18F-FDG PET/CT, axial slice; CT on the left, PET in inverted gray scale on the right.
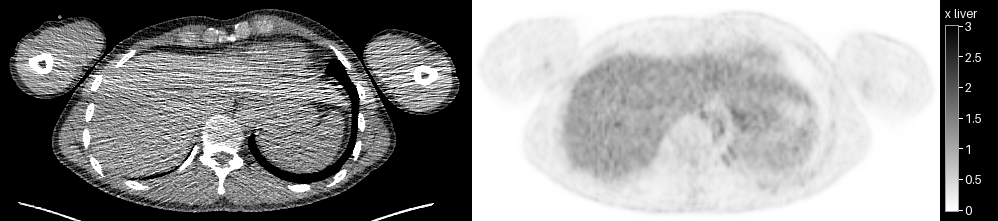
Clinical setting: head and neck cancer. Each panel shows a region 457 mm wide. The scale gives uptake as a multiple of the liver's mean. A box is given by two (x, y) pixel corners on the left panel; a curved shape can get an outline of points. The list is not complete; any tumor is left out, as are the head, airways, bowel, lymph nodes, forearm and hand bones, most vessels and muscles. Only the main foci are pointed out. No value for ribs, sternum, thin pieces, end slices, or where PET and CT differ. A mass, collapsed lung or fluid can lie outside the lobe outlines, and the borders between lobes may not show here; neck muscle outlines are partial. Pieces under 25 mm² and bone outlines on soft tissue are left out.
Lower chest and upper abdomen.
Anatomy and uptake:
- Liver: (91, 54)-(330, 176); mean uptake on this slice 1.0 times the whole liver's mean
- Left lower lobe: outline (343, 83) (350, 83) (356, 92) (356, 126) (350, 154) (336, 173) (316, 182) (288, 182) (266, 171) (254, 159) (246, 145) (251, 135) (259, 154) (272, 166) (286, 172) (308, 174) (336, 160) (348, 142) (351, 117) (348, 97) (340, 85)
- Right lower lobe: (146, 170)-(171, 179)
- Left upper lobe: (323, 58)-(348, 83)
- Spleen: (260, 112)-(340, 169); mean uptake 0.8 times the liver's
- Stomach: (254, 98)-(314, 139); mean uptake 1.1 times the liver's
- Myocardium: (289, 48)-(305, 69)
- Right ventricle: (250, 42)-(294, 67); mean uptake 0.8 times the liver's
- Aorta: (234, 109)-(254, 128); mean uptake 0.9 times the liver's
- Left deep back muscles: (227, 170)-(285, 201); mean uptake 0.2 times the liver's
- Right deep back muscles: (161, 167)-(215, 198); mean uptake 0.2 times the liver's
- Left humerus: (413, 65)-(437, 85); mean uptake 0.1 times the liver's
- Right humerus: (29, 53)-(53, 74); mean uptake 0.1 times the liver's
- Vertebrae (parts of two levels): (201, 139)-(220, 162) and (231, 156)-(241, 163) and (208, 164)-(240, 192)
- Right ribs: (117, 51)-(134, 66) and (91, 76)-(100, 90) and (85, 104)-(93, 120) and (84, 130)-(88, 146) and (180, 148)-(197, 169) and (91, 158)-(101, 174) and (127, 181)-(146, 189)
- Left ribs: (334, 49)-(349, 67) and (357, 84)-(364, 98) and (358, 115)-(363, 130) and (353, 142)-(360, 157) and (331, 171)-(345, 184) and (289, 185)-(308, 191)